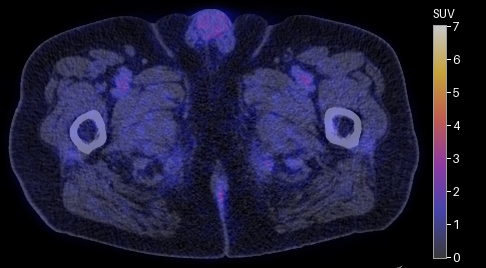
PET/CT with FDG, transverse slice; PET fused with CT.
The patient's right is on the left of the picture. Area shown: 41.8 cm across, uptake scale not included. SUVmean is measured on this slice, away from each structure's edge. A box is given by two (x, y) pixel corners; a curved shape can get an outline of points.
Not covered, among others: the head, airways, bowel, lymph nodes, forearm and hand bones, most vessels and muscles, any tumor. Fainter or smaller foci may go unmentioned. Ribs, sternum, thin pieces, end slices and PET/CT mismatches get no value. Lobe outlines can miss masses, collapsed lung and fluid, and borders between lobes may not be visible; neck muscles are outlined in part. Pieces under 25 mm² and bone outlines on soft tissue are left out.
Upper thighs.
Left gluteus maximus, (280, 159)-(370, 227), mean SUV 0.5. Right gluteus maximus, (68, 167)-(176, 233), mean SUV 0.5. Left femur, (324, 107)-(361, 148), mean SUV 0.9. The right femur is at (70, 110)-(105, 153), mean SUV 0.9.